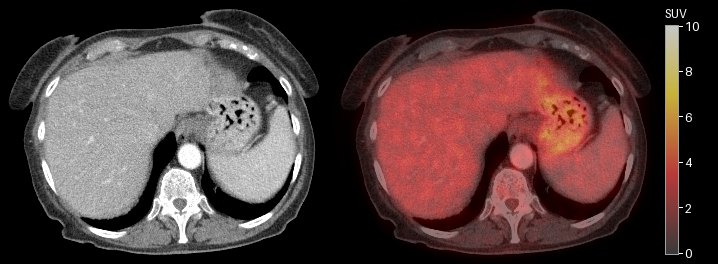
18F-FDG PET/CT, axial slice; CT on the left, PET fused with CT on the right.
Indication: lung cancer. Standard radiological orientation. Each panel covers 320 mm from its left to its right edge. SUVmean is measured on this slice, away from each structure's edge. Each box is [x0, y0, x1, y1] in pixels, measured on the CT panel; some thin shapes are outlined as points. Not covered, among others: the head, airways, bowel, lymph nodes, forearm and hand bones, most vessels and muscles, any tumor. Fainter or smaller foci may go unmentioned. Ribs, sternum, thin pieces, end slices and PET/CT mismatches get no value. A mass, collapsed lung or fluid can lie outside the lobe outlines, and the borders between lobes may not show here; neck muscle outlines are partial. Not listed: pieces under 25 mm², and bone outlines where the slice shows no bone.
Lower chest and upper abdomen.
Outlined structures:
- Liver: [45, 52, 209, 217]; SUVmean 3.0
- Left lower lobe: outline 205,172 214,189 251,206 270,201 284,188 290,175 290,178 283,195 269,211 257,217 238,218 211,203 202,186 and outline 259,67 266,69 280,84 286,98 276,94 275,87 267,80 250,80 248,78 253,70; SUVmean 0.7
- Right lower lobe: outline 170,133 175,139 175,149 158,173 149,208 137,222 117,229 99,228 88,223 87,219 120,218 138,205 150,182 154,153; SUVmean 0.8
- Spleen: [210, 107, 294, 200]; SUVmean 2.4
- Stomach: [194, 92, 260, 155]; SUVmean 4.3
- Aorta: [178, 144, 201, 169]; SUVmean 2.5
- Inferior vena cava: [142, 124, 161, 143]; SUVmean 2.3
- Left deep back muscles: [187, 218, 235, 240]; SUVmean 0.9
- Right deep back muscles: [130, 219, 177, 243]; SUVmean 1.0
- Vertebrae (parts of two levels): [159, 169, 198, 212] and [170, 212, 192, 242]; SUVmean 2.2
- Right ribs: [45, 78, 58, 95] and [37, 123, 43, 140] and [42, 161, 55, 192] and [148, 199, 160, 218] and [91, 229, 126, 237]
- Left ribs: [247, 52, 257, 58] and [281, 78, 290, 94] and [291, 116, 298, 134] and [293, 155, 300, 180] and [199, 196, 211, 212] and [239, 213, 270, 228]